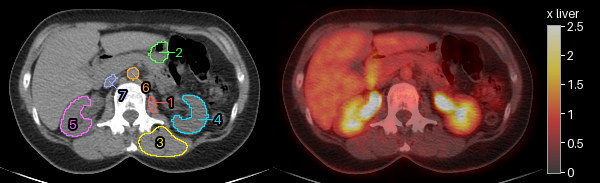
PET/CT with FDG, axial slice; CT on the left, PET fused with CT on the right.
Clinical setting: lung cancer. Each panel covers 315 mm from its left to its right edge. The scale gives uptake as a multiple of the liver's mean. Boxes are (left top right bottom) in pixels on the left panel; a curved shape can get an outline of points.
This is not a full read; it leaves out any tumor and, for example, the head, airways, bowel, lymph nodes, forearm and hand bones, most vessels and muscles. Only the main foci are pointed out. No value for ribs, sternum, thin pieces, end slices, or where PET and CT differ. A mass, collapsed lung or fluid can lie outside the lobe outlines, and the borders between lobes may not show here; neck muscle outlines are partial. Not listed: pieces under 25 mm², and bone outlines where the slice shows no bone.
Abdominal level.
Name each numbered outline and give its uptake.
1: left psoas
2: stomach, mean uptake 0.6 times the liver's
3: left deep back muscles, mean uptake 0.3 times the liver's
4: left kidney, mean uptake 1.5 times the liver's
5: right kidney, mean uptake 1.8 times the liver's
6: aorta
7: inferior vena cava
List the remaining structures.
Gallbladder: (84 65 91 73)
Liver: outline 72,28 92,28 101,37 119,32 145,32 161,36 164,40 157,41 150,48 124,50 115,54 107,53 98,40 99,50 83,67 90,78 90,89 65,105 58,126 52,130 42,121 34,105 33,72 47,40 56,32; here 1.0 times the whole liver's mean
Pancreas: (104 54 156 75); mean uptake 0.8 times the liver's
Right deep back muscles: (75 130 126 157); mean uptake 0.4 times the liver's
Right psoas: (105 97 112 117)
Vertebrae (parts of two levels): outline 128,83 141,88 145,113 163,123 153,123 148,131 141,123 133,124 139,113 135,109 126,109 121,116 128,124 121,124 114,133 109,125 98,125 114,117 115,93 118,87 and (128 145 135 150); mean uptake 0.9 times the liver's
Right ribs: (23 75 29 87) and (33 109 38 123)
Left rib: (232 107 236 117)
On PET there is increased uptake at (162 95 194 123), in or next to the left kidney (peak above 2.5 times the liver's mean, the top of the scale). Increased uptake in or close to the right kidney lies at (72 118 86 129), (74 107 82 116) and (86 92 107 118); highest among them: peak above 2.5 times the liver's mean, the top of the scale.